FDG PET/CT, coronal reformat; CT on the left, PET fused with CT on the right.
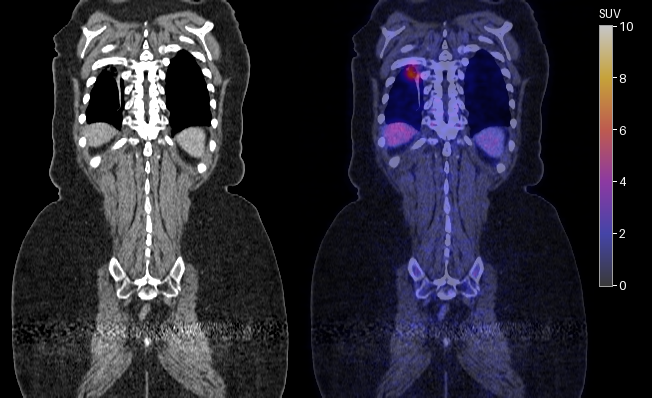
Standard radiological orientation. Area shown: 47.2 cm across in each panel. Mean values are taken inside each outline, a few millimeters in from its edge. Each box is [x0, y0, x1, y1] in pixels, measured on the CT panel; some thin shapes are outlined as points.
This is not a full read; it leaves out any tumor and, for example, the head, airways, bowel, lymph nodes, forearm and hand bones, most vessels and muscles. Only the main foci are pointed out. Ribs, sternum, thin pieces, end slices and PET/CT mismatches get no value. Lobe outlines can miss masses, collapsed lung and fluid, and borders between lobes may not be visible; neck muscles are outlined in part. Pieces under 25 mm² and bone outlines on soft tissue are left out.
The plane lies in the back part of the trunk.
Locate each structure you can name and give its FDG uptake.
Anatomy and uptake:
Liver: [84, 124, 116, 147]; SUVmean 3.5
Left lower lobe: [165, 49, 210, 134]; SUVmean 0.9
Right lower lobe: [86, 69, 124, 129]; SUVmean 1.3
Spleen: [176, 128, 204, 157]; SUVmean 2.5
Left deep back muscles: [151, 146, 187, 277] and [148, 23, 168, 52]; SUVmean 1.0
Right deep back muscles: [102, 146, 144, 279] and [123, 28, 142, 59]; SUVmean 1.0
Left gluteus maximus: [159, 267, 221, 397]; SUVmean 0.8
Right gluteus maximus: [82, 267, 129, 397]; SUVmean 0.8
Left hip bone: [170, 255, 183, 282]; SUVmean 2.1
Right hip bone: [109, 257, 124, 281]; SUVmean 2.1
Sacrum and coccyx: [117, 265, 177, 297] and [144, 338, 149, 344]; SUVmean 1.5
Left scapula: outline 206,21 212,24 203,38 205,48 210,54 210,57 208,57 201,39 194,33 188,31 188,28 201,28; SUVmean 1.4
Right scapula: outline 84,28 86,28 90,32 96,32 100,28 102,29 100,33 98,33 88,41 82,53 86,44
Vertebrae (parts of 15 levels): [144, 30, 146, 37] and [143, 41, 147, 48] and [158, 45, 165, 53] and [139, 51, 152, 59] and [125, 60, 161, 74] and [129, 71, 142, 87] and [148, 71, 157, 82] and [132, 84, 141, 102] and [150, 84, 157, 97] and [149, 99, 158, 117] and [130, 101, 143, 119] and [129, 116, 164, 138] and [130, 139, 138, 144] and [158, 141, 164, 144] and [143, 143, 150, 155] and [145, 161, 149, 174] and [145, 180, 148, 194] and [145, 197, 150, 211] and [146, 216, 150, 232] and [146, 235, 150, 245] and [145, 248, 149, 256]; SUVmean 1.9
Right ribs: [102, 45, 112, 52] and [92, 56, 125, 68] and [122, 71, 130, 80] and [86, 77, 94, 87] and [125, 84, 132, 93] and [83, 94, 88, 104] and [125, 99, 132, 108] and [78, 115, 84, 123] and [123, 116, 130, 123] and [79, 139, 84, 147] and [115, 139, 125, 147] and [90, 158, 98, 168]
Left ribs: [179, 36, 192, 42] and [166, 45, 178, 52] and [193, 53, 204, 61] and [162, 58, 168, 65] and [203, 69, 210, 78] and [158, 69, 163, 78] and [207, 84, 213, 91] and [157, 84, 163, 93] and [210, 99, 215, 108] and [159, 99, 165, 108] and [161, 116, 166, 125] and [212, 120, 216, 129] and [165, 135, 171, 144] and [210, 141, 215, 151] and [198, 165, 205, 172]
There is a focus of increased uptake in the chest, right of the midline (peak SUV 6.6 in this picture), at [108, 68, 117, 78].